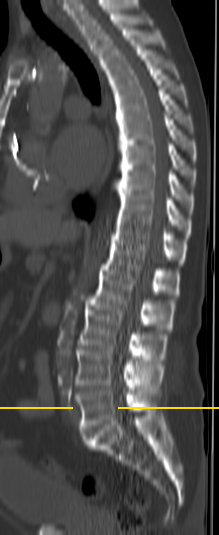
The yellow line on this side view shows where the following axial slice lies.
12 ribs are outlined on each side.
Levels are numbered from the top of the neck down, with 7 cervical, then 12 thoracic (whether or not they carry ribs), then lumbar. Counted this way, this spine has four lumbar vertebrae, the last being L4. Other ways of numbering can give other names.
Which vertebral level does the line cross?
The line crosses the L4 vertebral body.
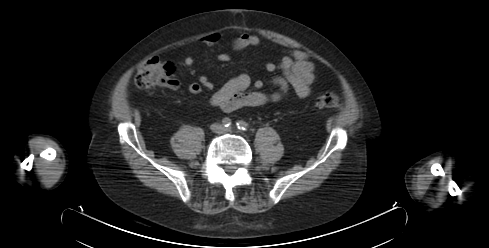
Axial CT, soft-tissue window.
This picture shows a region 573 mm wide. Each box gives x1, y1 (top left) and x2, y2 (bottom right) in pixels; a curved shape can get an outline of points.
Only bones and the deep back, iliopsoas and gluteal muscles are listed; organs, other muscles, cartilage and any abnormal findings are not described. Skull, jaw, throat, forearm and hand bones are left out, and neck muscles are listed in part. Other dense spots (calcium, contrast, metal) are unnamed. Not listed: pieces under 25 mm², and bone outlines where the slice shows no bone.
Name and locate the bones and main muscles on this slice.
[{"structure": "L4 vertebra", "location": "x1=202 y1=135 x2=251 y2=200"}, {"structure": "left ilium", "location": "outline 336,128 345,132 345,145 334,150 323,162 292,182 274,202 270,193 277,181 317,161"}, {"structure": "right ilium", "location": "outline 127,122 134,126 138,143 145,154 159,165 182,173 189,192 187,200 182,199 175,184 165,174 129,144 120,140 118,126"}, {"structure": "left deep back muscles", "location": "x1=236 y1=186 x2=269 y2=212"}, {"structure": "right deep back muscles", "location": "x1=191 y1=181 x2=226 y2=213"}, {"structure": "left gluteus medius", "location": "outline 337,151 340,154 337,167 317,187 294,196 285,196 295,182"}, {"structure": "right gluteus medius", "location": "outline 124,146 168,179 177,194 169,195 143,182 123,156"}, {"structure": "left psoas", "location": "x1=255 y1=128 x2=281 y2=163"}, {"structure": "right psoas", "location": "x1=172 y1=127 x2=203 y2=159"}, {"structure": "right iliacus", "location": "x1=149 y1=153 x2=174 y2=166"}]